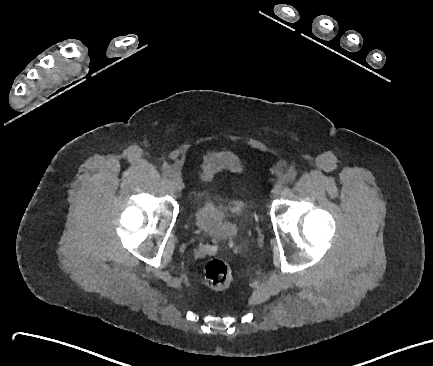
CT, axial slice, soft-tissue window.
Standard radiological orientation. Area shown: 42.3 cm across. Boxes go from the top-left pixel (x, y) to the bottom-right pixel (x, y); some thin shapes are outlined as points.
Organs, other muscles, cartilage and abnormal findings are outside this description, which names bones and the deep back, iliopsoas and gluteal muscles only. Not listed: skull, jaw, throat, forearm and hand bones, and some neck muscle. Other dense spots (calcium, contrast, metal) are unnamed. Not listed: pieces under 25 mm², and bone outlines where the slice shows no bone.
Pelvis.
Left ilium and acetabulum: (269, 200) to (330, 272). Right ilium and acetabulum at (119, 194) to (179, 268). Sacrum at (202, 316) to (235, 334) and (186, 312) to (198, 320) and (240, 313) to (251, 323). Left femur: (300, 206) to (336, 245). The right femur is at (117, 203) to (144, 232). The left gluteus maximus is at outline (376, 248) (381, 255) (380, 278) (352, 306) (329, 317) (278, 329) (261, 329) (256, 324) (256, 319) (268, 307) (288, 296) (337, 284) (357, 275) (367, 266). Right gluteus maximus at outline (67, 238) (85, 258) (137, 276) (169, 299) (183, 313) (186, 321) (183, 326) (162, 323) (120, 301) (91, 291) (71, 278) (62, 266) (62, 247). Left gluteus medius: (330, 198) to (380, 277). The right gluteus medius is at (67, 175) to (104, 258). Left gluteus minimus at outline (347, 190) (355, 196) (354, 240) (340, 257) (325, 264) (328, 253) (344, 234) (348, 212) (344, 196). The right gluteus minimus is at (99, 201) to (126, 252). Left iliopsoas at (287, 170) to (327, 200). Right iliopsoas at (130, 159) to (170, 194).